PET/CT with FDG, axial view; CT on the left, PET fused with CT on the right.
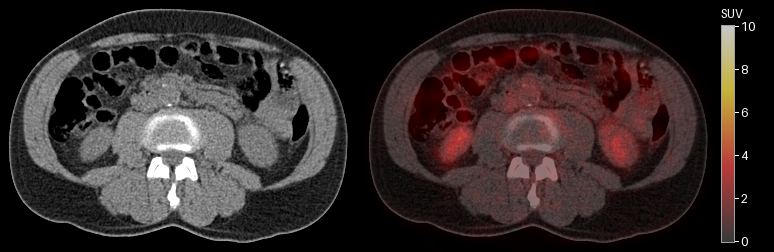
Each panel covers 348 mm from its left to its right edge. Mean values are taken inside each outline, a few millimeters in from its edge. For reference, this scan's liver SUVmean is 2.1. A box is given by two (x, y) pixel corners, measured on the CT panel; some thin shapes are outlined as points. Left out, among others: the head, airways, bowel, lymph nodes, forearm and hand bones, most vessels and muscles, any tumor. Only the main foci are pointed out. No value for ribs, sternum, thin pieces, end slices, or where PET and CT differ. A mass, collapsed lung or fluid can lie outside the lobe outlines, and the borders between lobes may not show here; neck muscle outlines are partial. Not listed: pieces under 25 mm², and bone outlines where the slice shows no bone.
Abdominal level.
On this slice:
- Left kidney: (239, 127)-(275, 165); SUVmean about 2.4, similar to the liver
- Right kidney: (80, 127)-(110, 158); SUVmean about 3.0, above the liver
- Aorta: (157, 87)-(179, 105); SUVmean about 1.4, below the liver
- Inferior vena cava: (140, 96)-(158, 109)
- Left deep back muscles: (182, 170)-(241, 222); SUVmean about 0.5
- Right deep back muscles: (103, 173)-(166, 220); SUVmean about 0.6
- Left psoas: (204, 112)-(232, 157); SUVmean about 0.7
- Right psoas: (113, 112)-(141, 160); SUVmean about 0.6
- Vertebrae (parts of two levels): (176, 144)-(190, 151) and (147, 156)-(161, 177) and (184, 158)-(196, 180) and (154, 164)-(167, 177) and (176, 166)-(189, 178) and (168, 186)-(178, 205)